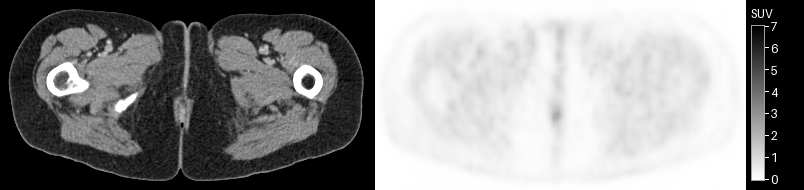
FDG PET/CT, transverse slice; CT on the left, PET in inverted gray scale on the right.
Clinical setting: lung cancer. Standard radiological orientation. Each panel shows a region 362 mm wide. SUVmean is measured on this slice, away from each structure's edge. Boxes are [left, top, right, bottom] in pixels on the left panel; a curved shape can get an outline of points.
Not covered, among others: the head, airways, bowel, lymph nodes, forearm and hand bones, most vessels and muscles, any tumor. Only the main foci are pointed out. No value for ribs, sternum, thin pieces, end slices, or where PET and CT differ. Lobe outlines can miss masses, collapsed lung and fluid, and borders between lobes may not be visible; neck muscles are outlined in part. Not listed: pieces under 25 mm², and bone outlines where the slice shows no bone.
Pelvis.
| Structure | Location | Uptake |
|---|---|---|
| left gluteus maximus | [231, 107, 316, 157] | mean SUV 0.8 |
| right gluteus maximus | [58, 112, 134, 152] | mean SUV 0.7 |
| right ischium | [115, 93, 136, 111] | - |
| left femur | [293, 65, 322, 97] | mean SUV 0.6 |
| right femur | [46, 62, 88, 95] | mean SUV 0.5 |